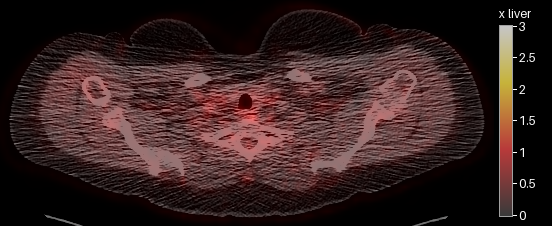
FDG PET/CT, axial slice; PET fused with CT.
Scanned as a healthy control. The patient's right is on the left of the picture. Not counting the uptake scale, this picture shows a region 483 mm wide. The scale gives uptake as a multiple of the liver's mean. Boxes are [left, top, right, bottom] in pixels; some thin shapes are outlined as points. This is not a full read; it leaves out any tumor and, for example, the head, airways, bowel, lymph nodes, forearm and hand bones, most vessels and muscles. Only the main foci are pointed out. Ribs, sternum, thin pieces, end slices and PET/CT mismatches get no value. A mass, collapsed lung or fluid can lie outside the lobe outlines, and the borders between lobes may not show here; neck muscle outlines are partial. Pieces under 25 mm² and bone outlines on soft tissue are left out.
Level of the thoracic inlet.
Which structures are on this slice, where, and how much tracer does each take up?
Left thyroid lobe: [246, 85, 264, 107]. The right thyroid lobe is at [228, 84, 245, 101]. Left deep back muscles, [255, 150, 281, 176], mean uptake 0.3 times the liver's. Right deep back muscles, [217, 151, 244, 175], mean uptake 0.3 times the liver's. Left clavicle: [286, 70, 311, 81]. Right clavicle: [185, 74, 209, 87]. The left humerus is at [378, 69, 416, 112], mean uptake 0.4 times the liver's. Right humerus [82, 76, 111, 114]: mean uptake 0.4 times the liver's. The left scapula is at outline 378,99 395,112 393,117 376,123 374,136 357,151 348,165 341,169 327,166 314,169 314,160 335,157 356,141 362,120 358,112, mean uptake 0.4 times the liver's. Right scapula outline 113,107 122,109 135,136 154,153 164,151 178,157 181,171 174,166 165,166 156,174 151,173 125,142 121,132 103,123 103,114: mean uptake 0.4 times the liver's. The vertebrae (parts of two levels) are at [239, 119, 258, 125] and outline 254,126 259,126 266,137 279,139 279,146 266,146 250,161 238,150 217,146 217,142 230,139 237,130 250,130. Right rib at [202, 128, 231, 141]. The left rib is at [268, 128, 293, 139].